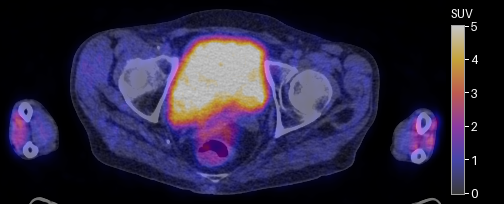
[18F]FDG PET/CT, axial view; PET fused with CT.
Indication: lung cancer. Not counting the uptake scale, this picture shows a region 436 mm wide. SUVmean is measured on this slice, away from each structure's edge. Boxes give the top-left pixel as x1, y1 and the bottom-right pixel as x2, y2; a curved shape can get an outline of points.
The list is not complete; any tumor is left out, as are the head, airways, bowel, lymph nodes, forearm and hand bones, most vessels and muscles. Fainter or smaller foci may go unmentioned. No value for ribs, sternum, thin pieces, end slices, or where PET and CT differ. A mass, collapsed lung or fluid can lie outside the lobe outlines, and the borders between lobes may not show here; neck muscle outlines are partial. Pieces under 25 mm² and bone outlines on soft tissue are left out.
Pelvis.
Anatomy and uptake:
Urinary bladder: x1=171 y1=37 x2=266 y2=120; peak above SUV 5, the top of the scale
Left external iliac or femoral artery: x1=293 y1=50 x2=301 y2=57
Right external iliac or femoral artery: x1=156 y1=42 x2=161 y2=48
Left external iliac or femoral vein: x1=281 y1=50 x2=292 y2=58
Right external iliac or femoral vein: x1=161 y1=44 x2=171 y2=54
Left gluteus maximus: outline 347,129 354,129 354,135 331,157 268,177 245,175 245,170 255,162 302,142; SUVmean 0.6
Right gluteus maximus: outline 87,112 177,159 191,172 191,177 179,177 119,155 105,143; SUVmean 0.7
Left gluteus medius: x1=338 y1=101 x2=360 y2=128
Right gluteus medius: x1=76 y1=49 x2=111 y2=117; SUVmean 0.9
Left gluteus minimus: x1=330 y1=79 x2=351 y2=115
Right gluteus minimus: outline 102,52 107,52 107,74 126,102 127,109 119,108 99,86 96,67; SUVmean 0.8
Left iliopsoas: x1=298 y1=52 x2=329 y2=68; SUVmean 0.8
Right iliopsoas: x1=119 y1=32 x2=155 y2=57; SUVmean 0.7
Left hip bone around the acetabulum: x1=264 y1=59 x2=320 y2=137; SUVmean 0.7
Right ilium and acetabulum: x1=119 y1=55 x2=178 y2=121; SUVmean 0.5
Coccyx or lowest sacrum: x1=201 y1=173 x2=228 y2=181
Left femur: x1=288 y1=69 x2=332 y2=114; SUVmean 0.3
Right femur: x1=130 y1=70 x2=147 y2=85